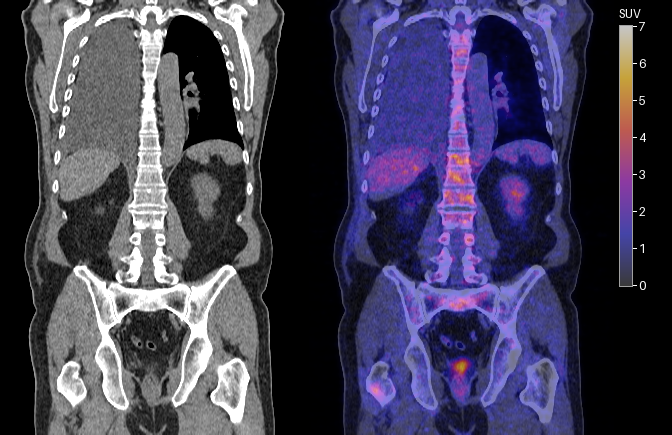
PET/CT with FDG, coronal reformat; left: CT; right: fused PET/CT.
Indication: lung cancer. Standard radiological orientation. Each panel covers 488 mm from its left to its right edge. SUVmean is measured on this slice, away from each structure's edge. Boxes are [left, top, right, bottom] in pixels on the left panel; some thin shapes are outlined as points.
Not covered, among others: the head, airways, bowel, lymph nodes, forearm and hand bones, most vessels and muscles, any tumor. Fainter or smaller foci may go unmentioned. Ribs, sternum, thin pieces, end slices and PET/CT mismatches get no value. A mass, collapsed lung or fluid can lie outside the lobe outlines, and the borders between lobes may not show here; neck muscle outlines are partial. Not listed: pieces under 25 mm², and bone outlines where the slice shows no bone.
The plane lies in the back part of the trunk.
The left kidney is at [192, 172, 219, 215], SUVmean 2.4, similar to the liver. The liver is at [59, 146, 118, 200], SUVmean 2.3. Left upper lobe [163, 17, 226, 80]: SUVmean 0.5, well below the liver. The spleen is at [187, 141, 240, 164], SUVmean 1.8, below the liver. The aorta is at [157, 52, 184, 164], SUVmean 1.6, below the liver. Left deep back muscles: [159, 0, 169, 6]. Right deep back muscles: [132, 0, 142, 6]. Left gluteus medius, [215, 276, 254, 353], SUVmean 0.9. Right gluteus medius, [49, 274, 90, 366], SUVmean 0.8. Left gluteus minimus, [209, 321, 226, 353], SUVmean 1.2. The right gluteus minimus is at [82, 352, 87, 359]. Left psoas [166, 204, 187, 256]: SUVmean 1.1. The right psoas is at [110, 201, 128, 256], SUVmean 1.3. Left ilium, acetabulum and ischium outline 223,264 229,264 234,273 220,287 206,311 205,336 211,351 205,368 199,373 191,391 187,394 186,400 174,406 171,396 178,389 181,380 182,358 190,338 190,326 184,320 187,312 188,296 192,290 192,285 196,287 206,281: SUVmean 1.3. Right hip bone outline 77,264 80,266 85,264 94,276 104,281 111,300 112,312 116,317 116,323 109,326 107,335 114,345 114,350 120,362 120,380 123,395 128,401 126,408 123,410 113,406 104,395 102,389 103,373 96,361 96,351 102,342 103,336 99,329 96,309 88,285 74,271: SUVmean 1.4. The sacrum is at [107, 281, 189, 321], SUVmean 2.0. Left clavicle: [209, 0, 225, 5]. Right clavicle at [76, 0, 91, 6]. Left femur [210, 358, 248, 425]: SUVmean 0.9. Right femur, [57, 362, 85, 406], SUVmean 1.6. The left humerus is at [246, 0, 256, 5]. Left scapula, outline 217,4 223,9 227,9 231,4 240,4 245,9 246,14 241,17 241,31 247,43 253,73 252,100 248,110 245,110 244,106 245,71 238,39 235,30 227,21 216,18 214,6, SUVmean 1.3. Right scapula, outline 85,6 89,11 89,20 83,21 65,37 54,90 57,110 52,111 49,108 49,97 62,50 66,9 70,7 76,17 83,12 and [43, 0, 52, 3], SUVmean 1.4. Vertebrae (parts of 18 levels) [146, 0, 156, 5] and [141, 6, 160, 16] and [131, 7, 145, 23] and [156, 7, 170, 23] and [140, 28, 162, 44] and [143, 47, 160, 59] and [142, 60, 158, 74] and [142, 75, 155, 89] and [142, 90, 154, 102] and [141, 105, 155, 117] and [139, 118, 158, 132] and [138, 135, 159, 149] and [138, 152, 160, 166] and [134, 169, 164, 185] and [129, 189, 166, 207] and [129, 210, 165, 228] and [129, 232, 140, 245] and [156, 234, 164, 245] and [119, 247, 142, 269] and [153, 247, 170, 269] and [115, 264, 139, 282] and [154, 264, 177, 284]: SUVmean 2.6 outside the foci. Right ribs: outline 122,9 128,9 130,16 115,16 114,18 102,21 96,25 96,22 101,17 117,13 and [135, 32, 139, 36] and [80, 37, 87, 46] and [73, 56, 78, 66] and [68, 73, 73, 83] and [65, 90, 70, 100] and [63, 105, 69, 115] and [59, 126, 64, 138] and [54, 150, 59, 162] and [52, 180, 57, 190] and [62, 210, 65, 216]. Left ribs: [171, 9, 205, 21] and [162, 30, 165, 35] and [213, 30, 220, 38] and [221, 45, 227, 55] and [226, 62, 231, 70] and [230, 77, 236, 89] and [232, 97, 238, 110] and [237, 122, 241, 134] and [243, 150, 247, 162] and [247, 184, 250, 192] and [237, 214, 240, 220].
Increased uptake in or close to the left kidney lies at [204, 191, 207, 194]; peak SUV 4.2 in this picture.
Focal uptake in the spine, at [142, 154, 159, 164]: peak SUV 5.3 in this picture. A focus of increased uptake lies in the spine, at [155, 195, 162, 201]; peak SUV 5.1 in this picture. A focus of increased uptake lies in the spine, at [140, 172, 153, 183]; peak SUV 4.9 in this picture.
There is increased uptake at [146, 360, 156, 372] (peak SUV 5.7 in this picture).